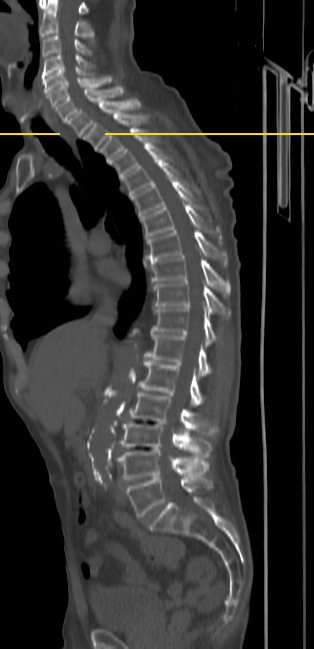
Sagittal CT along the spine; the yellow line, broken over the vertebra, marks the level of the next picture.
The line runs through the body of T2.
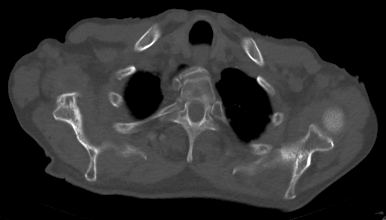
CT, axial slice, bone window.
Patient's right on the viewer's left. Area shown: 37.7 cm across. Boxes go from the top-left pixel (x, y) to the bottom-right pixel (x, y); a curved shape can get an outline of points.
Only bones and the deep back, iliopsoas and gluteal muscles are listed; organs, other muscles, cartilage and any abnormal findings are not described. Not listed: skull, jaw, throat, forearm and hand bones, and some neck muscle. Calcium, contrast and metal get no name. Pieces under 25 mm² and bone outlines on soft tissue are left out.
[{"structure": "part of T1", "location": "(179, 66) to (206, 77)"}, {"structure": "T2", "location": "(181, 77) to (214, 102)"}, {"structure": "part of T3", "location": "outline (186, 103) (193, 123) (202, 119) (204, 107) (208, 105) (209, 115) (220, 128) (217, 131) (205, 128) (194, 137) (190, 160) (187, 160) (190, 140) (184, 126) (163, 121) (166, 116) (180, 111)"}, {"structure": "left clavicle", "location": "(242, 38) to (264, 67)"}, {"structure": "right clavicle", "location": "(133, 25) to (159, 51)"}, {"structure": "left humerus", "location": "(319, 106) to (344, 136)"}, {"structure": "left scapula", "location": "outline (311, 124) (318, 124) (331, 135) (333, 146) (312, 154) (309, 166) (295, 184) (293, 197) (284, 196) (291, 177) (285, 165) (269, 164) (251, 173) (235, 171) (238, 166) (259, 159) (271, 159) (281, 143) (302, 137)"}, {"structure": "right scapula", "location": "outline (64, 92) (79, 94) (77, 104) (92, 143) (99, 145) (108, 141) (117, 146) (127, 143) (143, 156) (138, 153) (124, 155) (118, 149) (108, 147) (97, 158) (95, 178) (87, 179) (85, 174) (90, 161) (87, 151) (72, 128) (53, 116) (57, 98)"}, {"structure": "left paraspinal muscles", "location": "(195, 132) to (221, 163)"}, {"structure": "right paraspinal muscles", "location": "(155, 125) to (186, 161)"}, {"structure": "right ribs", "location": "(117, 66) to (135, 79) and (110, 92) to (123, 106) and outline (175, 103) (171, 111) (144, 122) (137, 127) (137, 131) (124, 133) (115, 127) (118, 123) (134, 123) (145, 120)"}, {"structure": "left ribs", "location": "(256, 73) to (273, 94) and (216, 102) to (223, 118) and (271, 114) to (282, 125) and (249, 143) to (269, 154)"}]